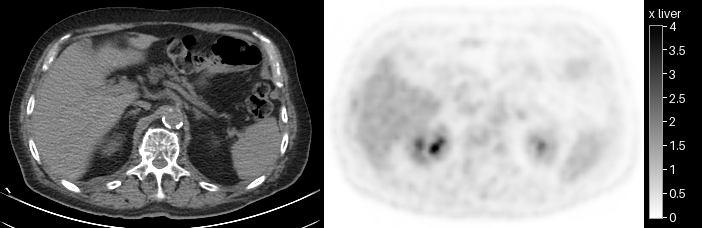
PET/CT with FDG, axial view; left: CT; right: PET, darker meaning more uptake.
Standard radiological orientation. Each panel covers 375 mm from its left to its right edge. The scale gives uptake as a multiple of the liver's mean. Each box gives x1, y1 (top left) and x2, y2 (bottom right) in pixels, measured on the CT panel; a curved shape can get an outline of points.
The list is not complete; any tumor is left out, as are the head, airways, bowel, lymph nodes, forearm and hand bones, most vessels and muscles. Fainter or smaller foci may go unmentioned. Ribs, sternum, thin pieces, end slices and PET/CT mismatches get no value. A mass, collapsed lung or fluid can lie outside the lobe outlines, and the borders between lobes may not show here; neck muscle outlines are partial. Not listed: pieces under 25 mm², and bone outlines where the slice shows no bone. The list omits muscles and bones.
Abdomen.
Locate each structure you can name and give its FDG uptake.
| Structure | Location | Uptake |
|---|---|---|
| left adrenal gland | x1=192 y1=107 x2=207 y2=119 | - |
| right adrenal gland | x1=123 y1=108 x2=139 y2=118 | - |
| gallbladder | x1=84 y1=43 x2=89 y2=48 | - |
| right kidney | x1=105 y1=136 x2=120 y2=153 | - |
| liver | x1=32 y1=34 x2=156 y2=178 | mean uptake on this slice 1.0 times the whole liver's mean away from the focus |
| pancreas | outline 164,63 170,65 178,76 184,76 197,97 192,96 180,82 166,74 157,82 151,82 150,67 | - |
| spleen | x1=231 y1=116 x2=280 y2=178 | mean uptake 0.7 times the liver's |
| stomach | x1=208 y1=55 x2=223 y2=73 | - |
| aorta | x1=162 y1=107 x2=182 y2=127 | mean uptake 1.0 times the liver's |
| inferior vena cava | x1=132 y1=101 x2=149 y2=109 | - |
| portal and splenic vein | outline 166,81 179,85 191,97 206,104 215,114 187,100 175,88 168,86 and x1=107 y1=80 x2=135 y2=92 | - |
Increased uptake in or close to the right kidney lies at x1=104 y1=137 x2=121 y2=154; peak over 4 x liver, where the scale ends.
A focus of increased uptake lies over the liver, at x1=91 y1=139 x2=99 y2=150; peak uptake 2.7 times the liver's mean.
Further areas of uptake in the abdomen or pelvis: x1=215 y1=143 x2=219 y2=149; peak uptake 2.2 times the liver's mean.